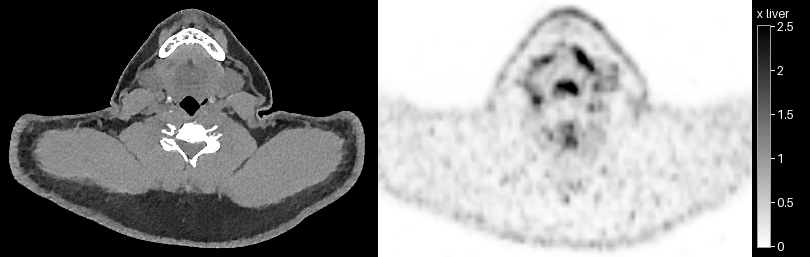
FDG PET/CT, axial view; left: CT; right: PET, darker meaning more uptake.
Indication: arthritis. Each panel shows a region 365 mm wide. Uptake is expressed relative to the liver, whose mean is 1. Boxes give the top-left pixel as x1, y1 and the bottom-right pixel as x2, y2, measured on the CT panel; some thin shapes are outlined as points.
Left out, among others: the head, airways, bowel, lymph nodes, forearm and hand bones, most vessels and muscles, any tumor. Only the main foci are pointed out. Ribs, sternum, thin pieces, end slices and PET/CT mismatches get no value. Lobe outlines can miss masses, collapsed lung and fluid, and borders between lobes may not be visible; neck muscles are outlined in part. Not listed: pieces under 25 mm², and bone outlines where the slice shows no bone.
Level of the middle cervical spine.
On this slice:
Left deep back muscles (part): x1=198 y1=156 x2=220 y2=184; mean uptake 0.3 times the liver's
Right deep back muscles (part): x1=163 y1=167 x2=172 y2=177
Cervical vertebrae (parts of two levels): x1=162 y1=123 x2=221 y2=143 and x1=160 y1=138 x2=176 y2=146 and x1=160 y1=143 x2=169 y2=149 and x1=202 y1=143 x2=219 y2=153; mean uptake 1.3 times the liver's
A focus of increased uptake lies at the level of the middle of the neck, near the midline, in front of the spine, at x1=176 y1=80 x2=200 y2=95; peak above 2.5 times the liver's mean, the top of the scale. A focus of increased uptake lies at the level of the middle of the neck, over 4 cm in front of the spine, at x1=194 y1=47 x2=217 y2=73; peak above 2.5 times the liver's mean, the top of the scale. A focus of increased uptake lies at the level of the middle of the neck, right of the midline, in front of the spine, at x1=154 y1=92 x2=163 y2=105; peak uptake 2.3 times the liver's mean. Focal uptake at the level of the middle of the neck, over 4 cm in front of the spine, at x1=156 y1=56 x2=174 y2=66: peak uptake 2.2 times the liver's mean. Focal uptake at the level of the middle of the neck, over 4 cm in front of the spine, near the midline, at x1=186 y1=10 x2=202 y2=15: peak uptake 1.6 times the liver's mean.